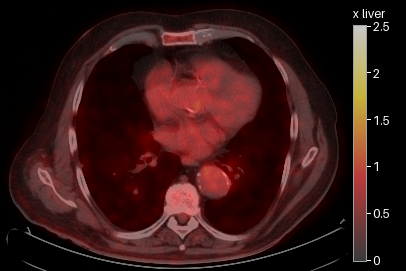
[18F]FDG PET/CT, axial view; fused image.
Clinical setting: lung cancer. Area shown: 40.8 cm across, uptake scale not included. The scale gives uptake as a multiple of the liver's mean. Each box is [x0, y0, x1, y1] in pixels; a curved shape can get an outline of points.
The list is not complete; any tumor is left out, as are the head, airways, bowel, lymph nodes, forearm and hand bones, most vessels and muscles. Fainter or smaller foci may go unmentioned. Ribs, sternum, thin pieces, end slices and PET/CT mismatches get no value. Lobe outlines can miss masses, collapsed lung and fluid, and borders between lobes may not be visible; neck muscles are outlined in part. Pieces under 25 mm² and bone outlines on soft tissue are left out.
Chest.
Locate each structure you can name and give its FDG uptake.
[{"structure": "left lower lobe", "location": "[205, 135, 288, 231]", "uptake": "mean uptake 0.3 times the liver's"}, {"structure": "right lower lobe", "location": "[77, 103, 178, 229]", "uptake": "mean uptake 0.3 times the liver's"}, {"structure": "right middle lobe", "location": "[81, 45, 154, 148]", "uptake": "mean uptake 0.2 times the liver's"}, {"structure": "left upper lobe", "location": "[229, 38, 290, 149]", "uptake": "mean uptake 0.2 times the liver's"}, {"structure": "myocardium", "location": "[211, 74, 261, 131]", "uptake": "mean uptake 0.5 times the liver's"}, {"structure": "left atrium", "location": "[167, 121, 218, 153]", "uptake": "mean uptake 0.8 times the liver's"}, {"structure": "right atrium", "location": "[145, 68, 173, 115]", "uptake": "mean uptake 0.7 times the liver's"}, {"structure": "left ventricle", "location": "[224, 86, 250, 119] and [208, 103, 210, 111]", "uptake": "mean uptake 0.6 times the liver's"}, {"structure": "right ventricle", "location": "[186, 58, 235, 92]", "uptake": "mean uptake 0.6 times the liver's"}, {"structure": "aorta", "location": "[197, 166, 229, 198] and [173, 89, 197, 107]", "uptake": "mean uptake 0.8 times the liver's"}, {"structure": "left deep back muscles", "location": "[187, 232, 217, 247]", "uptake": "mean uptake 0.3 times the liver's"}, {"structure": "right deep back muscles", "location": "[146, 230, 177, 246]", "uptake": "mean uptake 0.3 times the liver's"}, {"structure": "left scapula", "location": "[303, 148, 316, 166]"}, {"structure": "right scapula", "location": "outline 39,169 48,173 55,191 64,199 71,201 75,205 74,206 66,203 56,194 50,185 41,180 38,174"}, {"structure": "sternum", "location": "[160, 31, 196, 45]"}, {"structure": "vertebrae (parts of two levels)", "location": "[167, 185, 196, 215] and [169, 218, 175, 223] and [188, 218, 196, 224] and [167, 223, 197, 237]"}, {"structure": "right ribs", "location": "[73, 82, 82, 112] and [69, 130, 76, 154] and [77, 169, 89, 202] and outline 165,208 169,213 168,217 150,234 137,238 120,236 119,234 139,232 149,228 163,216"}, {"structure": "left ribs", "location": "[274, 58, 287, 84] and [290, 115, 297, 139] and [281, 156, 289, 191] and outline 198,212 201,219 212,229 228,236 244,236 238,239 224,239 214,235 200,223 196,217"}]